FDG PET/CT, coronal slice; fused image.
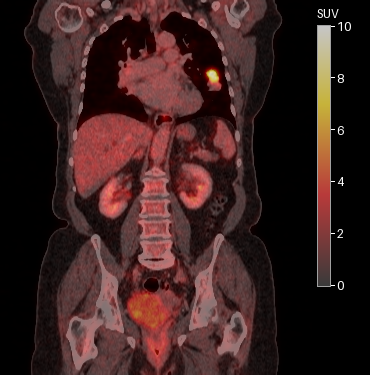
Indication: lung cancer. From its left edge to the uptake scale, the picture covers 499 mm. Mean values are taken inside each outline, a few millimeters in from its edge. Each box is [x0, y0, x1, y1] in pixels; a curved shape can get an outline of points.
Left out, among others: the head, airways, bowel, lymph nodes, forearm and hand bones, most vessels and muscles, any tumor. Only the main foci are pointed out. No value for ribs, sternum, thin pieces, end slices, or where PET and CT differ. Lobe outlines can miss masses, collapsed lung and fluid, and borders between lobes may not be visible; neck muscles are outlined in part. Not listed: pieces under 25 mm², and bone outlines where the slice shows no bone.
The plane lies in the middle of the trunk.
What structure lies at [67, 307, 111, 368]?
Right femur, mean SUV 1.2.
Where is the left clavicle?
At [201, 0, 205, 1].
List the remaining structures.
Liver: [73, 114, 151, 198]; mean SUV 2.5
Left ischiopubic ramus and ischium: [177, 334, 185, 346]
Left gluteus minimus: outline 213,274 216,274 217,276 217,286 219,293 226,304 226,310 223,310 216,299 211,282
Right scapula: [87, 7, 92, 16]
Right kidney: [98, 172, 126, 218] and [125, 182, 130, 188]; mean SUV 3.2, above the liver
Left humerus: [230, 0, 248, 18]; mean SUV 0.6
Bladder: [128, 296, 160, 327]; SUV up to 5.8 here
Right iliopsoas muscle: outline 133,199 138,201 137,245 125,262 122,275 118,278 107,269 101,249 103,246 107,247 118,262 124,261 121,234 124,219; mean SUV 0.8
Left psoas muscle: [170, 197, 188, 252]; mean SUV 0.8
Right iliac bone and acetabulum: outline 93,234 99,236 101,260 106,269 116,279 115,299 122,333 107,327 106,322 109,320 107,311 95,305 100,295 102,274 95,247 91,241; mean SUV 1.3
Right clavicle: [101, 0, 109, 8]
Left kidney: [180, 163, 211, 209]; mean SUV 3.0, above the liver
Left atrium: [139, 73, 180, 108]; mean SUV 1.8, below the liver
Aorta: [151, 126, 169, 162] and [158, 32, 175, 46]; mean SUV 2.3, similar to the liver
Right ischiopubic ramus and ischium: [126, 337, 134, 348]
Left iliacus muscle: [192, 246, 211, 273]; mean SUV 0.8
Pancreas: [197, 152, 217, 162]; mean SUV 1.7, below the liver
Left scapula: [224, 4, 239, 27] and [212, 0, 219, 10]; mean SUV 1.1
Stomach with its contents: [176, 124, 195, 140]; mean SUV 1.9, below the liver
Left gluteus medius: [217, 242, 251, 308]; mean SUV 0.8
Lower lobe of the right lung: [77, 96, 146, 126]; mean SUV 0.6, well below the liver
Right ribs: [114, 17, 122, 21] and [100, 24, 107, 33] and [89, 37, 94, 44] and [84, 47, 88, 53] and [82, 58, 86, 66] and [81, 71, 84, 78] and [81, 84, 83, 91] and [79, 103, 81, 113] and [73, 129, 76, 140] and [70, 157, 72, 166] and [72, 186, 74, 190]
Heart muscle: [176, 84, 202, 115]; mean SUV 1.3, below the liver
Left ventricle: [178, 94, 186, 106]
Vertebrae (parts of five levels): [145, 167, 164, 175] and [140, 178, 168, 196] and [139, 199, 169, 216] and [139, 219, 169, 237] and [139, 240, 171, 258]; mean SUV 2.4
Left iliac bone and acetabulum: outline 219,232 222,234 223,239 211,268 211,293 216,305 204,311 204,316 207,319 206,325 189,329 196,297 195,279 212,260 214,238; mean SUV 1.5
Sacrum: [140, 259, 172, 269]; mean SUV 1.8
Left femur: [218, 311, 246, 353] and [200, 304, 217, 321]; mean SUV 0.9
Upper lobe of the right lung: [84, 17, 146, 87]; mean SUV 0.6, well below the liver
Middle lobe of the right lung: [84, 82, 125, 102]; mean SUV 0.5, well below the liver
Portal or splenic vein: [198, 150, 205, 153]
Left iliac vein: [178, 268, 184, 280]
Left ribs: [181, 13, 189, 18] and [198, 19, 205, 27] and [211, 30, 216, 38] and [218, 41, 222, 50] and [222, 56, 226, 65] and [225, 73, 229, 80] and [228, 86, 233, 96] and [230, 105, 234, 115] and [236, 131, 238, 141] and [237, 159, 240, 166]
Right adrenal: [131, 148, 142, 160]
Upper lobe of the left lung: [161, 13, 226, 91]; mean SUV 0.6, well below the liver
Right gluteus medius: [60, 240, 94, 321]; mean SUV 0.8
Spleen: [213, 120, 235, 158]; mean SUV 2.2, similar to the liver
Lower lobe of the left lung: outline 222,84 226,84 229,110 235,126 222,115 198,115 178,123 178,118 191,116 200,110 204,102 202,92 219,92; mean SUV 0.6, well below the liver
IVC: [138, 135, 144, 145] and [141, 124, 144, 132]
Pulmonary artery: [124, 49, 177, 80]; mean SUV 2.0, below the liver
Right gluteus minimus: outline 96,268 99,268 100,274 100,288 97,299 83,314 75,316 84,305 92,286; mean SUV 0.9
Right humerus: [55, 2, 81, 31]; mean SUV 0.8
On PET there is increased uptake at [189, 197, 196, 201] and [198, 186, 202, 190], in or next to the left kidney (brightest of these: SUV up to 4.9 here). On PET there is increased uptake at [107, 191, 110, 198] and [109, 204, 116, 209], in or next to the right kidney (highest among them: SUV up to 4.4 here).
A focus of increased uptake lies in the left lung field, in or next to the upper lobe of the left lung, at [205, 67, 218, 83]; SUV up to 9.2 here.